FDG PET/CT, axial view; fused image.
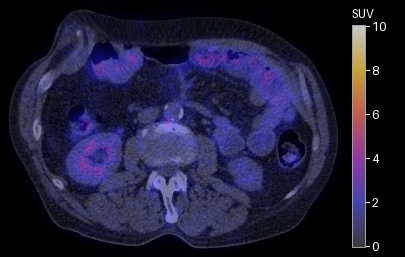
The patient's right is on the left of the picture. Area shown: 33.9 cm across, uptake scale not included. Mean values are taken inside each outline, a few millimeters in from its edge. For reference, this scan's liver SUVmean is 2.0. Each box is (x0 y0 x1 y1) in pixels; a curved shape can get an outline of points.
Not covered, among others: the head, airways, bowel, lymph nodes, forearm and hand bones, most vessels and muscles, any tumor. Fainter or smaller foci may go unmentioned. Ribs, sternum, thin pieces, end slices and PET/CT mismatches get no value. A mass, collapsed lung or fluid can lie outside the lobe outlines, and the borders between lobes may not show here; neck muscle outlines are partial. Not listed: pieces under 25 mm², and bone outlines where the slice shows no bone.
Abdominal level.
| Structure | Location | Uptake |
|---|---|---|
| left kidney | (228 157 261 189) | mean SUV 1.6, below the liver |
| right kidney | (66 133 121 184) | mean SUV 2.4, above the liver |
| aorta | (163 102 182 119) | mean SUV 1.5, below the liver |
| IVC | (139 107 158 123) | mean SUV 1.0, below the liver |
| left paraspinal muscles | (177 187 242 232) | mean SUV 0.7 |
| right paraspinal muscles | (89 190 161 229) | mean SUV 0.7 |
| left psoas muscle | (199 136 216 175) | mean SUV 0.9 |
| right psoas muscle | (125 137 138 172) | mean SUV 0.8 |
| vertebrae (parts of two levels) | (156 124 188 133) and (146 171 156 189) and (177 171 185 190) and (154 176 179 221) | - |
| right ribs | (40 79 48 89) and (34 119 41 136) and (52 179 62 187) | - |
| left rib | (286 188 296 196) | - |